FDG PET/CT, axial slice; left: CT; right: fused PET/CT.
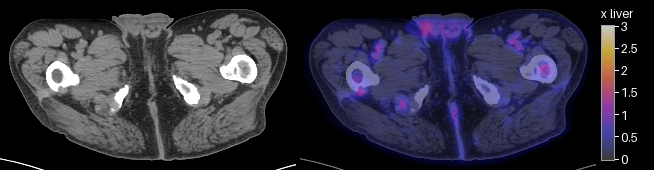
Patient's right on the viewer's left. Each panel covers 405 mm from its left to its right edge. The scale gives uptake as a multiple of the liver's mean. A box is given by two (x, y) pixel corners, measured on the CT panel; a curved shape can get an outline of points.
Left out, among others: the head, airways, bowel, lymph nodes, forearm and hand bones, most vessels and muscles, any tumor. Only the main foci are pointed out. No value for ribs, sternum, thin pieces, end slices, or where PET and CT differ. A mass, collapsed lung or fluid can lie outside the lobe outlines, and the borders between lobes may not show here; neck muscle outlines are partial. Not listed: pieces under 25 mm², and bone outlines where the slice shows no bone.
The slice passes through the pelvis.
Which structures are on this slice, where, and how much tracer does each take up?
[{"structure": "left gluteus maximus", "location": "(176, 93)-(256, 150)", "uptake": "mean uptake 0.2 times the liver's"}, {"structure": "right gluteus maximus", "location": "(48, 104)-(141, 149)", "uptake": "mean uptake 0.2 times the liver's"}, {"structure": "left inferior pubic (ischiopubic) ramus and ischium", "location": "(173, 75)-(199, 104)", "uptake": "mean uptake 0.4 times the liver's"}, {"structure": "right inferior pubic (ischiopubic) ramus and ischium", "location": "(114, 85)-(128, 107)"}, {"structure": "left femur", "location": "(220, 54)-(256, 83)", "uptake": "mean uptake 0.6 times the liver's"}, {"structure": "right femur", "location": "(46, 61)-(79, 91)", "uptake": "mean uptake 0.5 times the liver's"}]